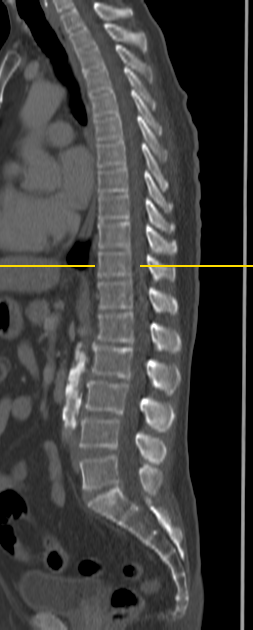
Sagittal CT along the spine; the yellow line, broken over the vertebra, marks the level of the next picture.
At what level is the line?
Level: T11.
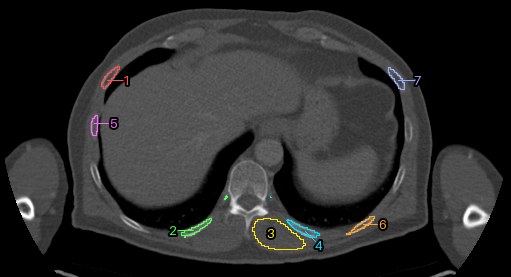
Axial CT, bone window.
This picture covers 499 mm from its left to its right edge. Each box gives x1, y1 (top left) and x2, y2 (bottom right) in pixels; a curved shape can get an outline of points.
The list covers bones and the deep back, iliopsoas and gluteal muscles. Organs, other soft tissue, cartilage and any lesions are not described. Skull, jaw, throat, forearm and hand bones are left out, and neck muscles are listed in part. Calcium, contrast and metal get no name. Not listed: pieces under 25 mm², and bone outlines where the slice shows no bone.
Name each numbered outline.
1: right 7th rib
2: right 11th rib
3: left deep back muscles
4: left 11th rib
5: right 8th rib
6: left 10th rib
7: left 7th rib
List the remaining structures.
T11 vertebra: x1=228 y1=159 x2=267 y2=237
Left 8th rib: x1=405 y1=116 x2=411 y2=140
Left 9th rib: x1=394 y1=164 x2=405 y2=191
Right 9th rib: x1=91 y1=162 x2=100 y2=186
Right 10th rib: x1=120 y1=215 x2=148 y2=232
Left humerus: x1=463 y1=203 x2=489 y2=229
Right humerus: x1=16 y1=195 x2=34 y2=220
Right deep back muscles: x1=195 y1=218 x2=242 y2=248